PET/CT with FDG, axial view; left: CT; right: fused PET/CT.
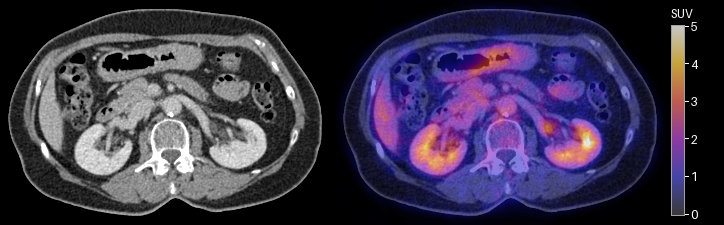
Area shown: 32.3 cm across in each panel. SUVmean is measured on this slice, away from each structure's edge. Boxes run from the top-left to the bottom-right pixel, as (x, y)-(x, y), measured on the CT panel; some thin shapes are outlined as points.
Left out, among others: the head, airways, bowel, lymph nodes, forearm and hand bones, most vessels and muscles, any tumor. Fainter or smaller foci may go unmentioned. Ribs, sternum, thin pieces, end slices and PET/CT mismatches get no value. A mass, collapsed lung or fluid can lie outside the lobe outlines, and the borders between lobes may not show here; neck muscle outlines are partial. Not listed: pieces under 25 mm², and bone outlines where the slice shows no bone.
Abdomen.
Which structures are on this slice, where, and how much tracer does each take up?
On this slice:
Left kidney: (210, 118)-(266, 168); SUVmean 3.0
Right kidney: (74, 124)-(130, 174); SUVmean 2.9
Liver: (39, 74)-(63, 149); SUVmean 2.1
Pancreas: (113, 78)-(150, 109) and (164, 74)-(206, 100); SUVmean 1.9
Stomach: (99, 43)-(201, 79); SUVmean 1.9
Aorta: (161, 97)-(181, 114); SUVmean 2.1
Inferior vena cava: (130, 100)-(152, 119); SUVmean 1.9
Left deep back muscles: (179, 164)-(240, 197); SUVmean 0.7
Right deep back muscles: (107, 172)-(167, 200); SUVmean 0.8
Left psoas: (191, 127)-(200, 153)
Right psoas: (139, 132)-(149, 157)
Vertebrae (parts of two levels): (136, 118)-(195, 173) and (178, 164)-(184, 171) and (161, 166)-(167, 173); SUVmean 1.6
Right rib: (41, 143)-(47, 156)
Left ribs: (287, 86)-(294, 97) and (291, 130)-(297, 143)
Increased uptake in or close to the left kidney lies at (248, 134)-(257, 148); peak above SUV 5, the top of the scale.